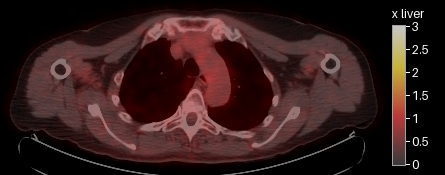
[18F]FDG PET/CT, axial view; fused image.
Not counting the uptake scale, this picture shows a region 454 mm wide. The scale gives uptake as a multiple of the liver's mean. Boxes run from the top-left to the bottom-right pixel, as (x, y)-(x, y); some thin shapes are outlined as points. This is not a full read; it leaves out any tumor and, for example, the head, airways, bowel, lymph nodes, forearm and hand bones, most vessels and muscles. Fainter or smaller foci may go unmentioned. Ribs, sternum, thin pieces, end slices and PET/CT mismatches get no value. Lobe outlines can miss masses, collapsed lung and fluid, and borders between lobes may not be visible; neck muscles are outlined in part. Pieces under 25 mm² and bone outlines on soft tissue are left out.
The slice passes through the chest.
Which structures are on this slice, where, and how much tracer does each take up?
[{"structure": "left lower lobe", "location": "(208, 108)-(257, 129)"}, {"structure": "left upper lobe", "location": "(215, 40)-(271, 122)", "uptake": "mean uptake 0.3 times the liver's"}, {"structure": "right upper lobe", "location": "(121, 39)-(191, 121)", "uptake": "mean uptake 0.3 times the liver's"}, {"structure": "aorta", "location": "(196, 49)-(230, 106)", "uptake": "mean uptake 0.7 times the liver's"}, {"structure": "left deep back muscles", "location": "(194, 130)-(217, 148)", "uptake": "mean uptake 0.3 times the liver's"}, {"structure": "right deep back muscles", "location": "(163, 129)-(186, 146)", "uptake": "mean uptake 0.4 times the liver's"}, {"structure": "left clavicle", "location": "(210, 21)-(223, 38)"}, {"structure": "right clavicle", "location": "(165, 27)-(175, 35)"}, {"structure": "left humerus", "location": "(321, 53)-(339, 72)", "uptake": "mean uptake 0.1 times the liver's"}, {"structure": "right humerus", "location": "(51, 58)-(70, 78)", "uptake": "mean uptake 0.2 times the liver's"}, {"structure": "left scapula", "location": "outline (296, 105) (299, 107) (299, 112) (295, 117) (288, 119) (268, 141) (258, 146) (253, 145) (255, 142) (266, 140) (285, 119) (292, 107)"}, {"structure": "right scapula", "location": "outline (92, 103) (98, 106) (107, 127) (121, 140) (132, 143) (134, 148) (129, 147) (114, 137) (107, 130) (101, 118) (89, 111) (88, 105)"}, {"structure": "sternum", "location": "(169, 17)-(216, 32)"}, {"structure": "vertebrae (parts of two levels)", "location": "(182, 90)-(204, 112) and outline (184, 111) (187, 112) (185, 122) (189, 127) (195, 124) (199, 113) (218, 133) (213, 134) (201, 127) (190, 139) (181, 127) (162, 130) (166, 125) (178, 120)", "uptake": "mean uptake 0.5 times the liver's"}, {"structure": "right ribs", "location": "(142, 30)-(158, 46) and (114, 73)-(122, 85) and (113, 96)-(118, 105) and outline (179, 107) (180, 112) (178, 116) (164, 123) (159, 129) (145, 130) (141, 128) (146, 124) (163, 121) (171, 117) and (120, 113)-(131, 122)"}, {"structure": "left ribs", "location": "(229, 31)-(246, 47) and (264, 69)-(272, 82) and (272, 96)-(277, 106) and outline (205, 110) (207, 116) (226, 131) (247, 131) (251, 135) (241, 137) (221, 131) (216, 126) (207, 122) (203, 116) and (263, 116)-(271, 126)"}]